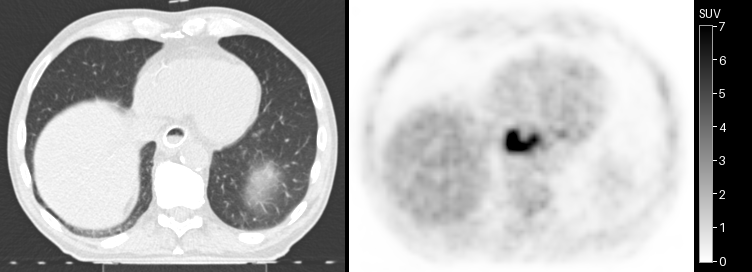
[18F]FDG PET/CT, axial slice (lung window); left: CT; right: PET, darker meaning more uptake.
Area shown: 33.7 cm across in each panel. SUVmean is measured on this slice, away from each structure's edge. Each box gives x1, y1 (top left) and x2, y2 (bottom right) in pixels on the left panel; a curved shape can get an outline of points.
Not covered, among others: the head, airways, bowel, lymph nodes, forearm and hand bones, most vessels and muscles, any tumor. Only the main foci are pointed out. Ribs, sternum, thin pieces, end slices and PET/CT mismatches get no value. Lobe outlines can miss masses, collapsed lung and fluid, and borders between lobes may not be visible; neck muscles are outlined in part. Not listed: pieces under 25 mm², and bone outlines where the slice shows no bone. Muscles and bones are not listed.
Level of the lung bases and upper abdomen.
Liver x1=35 y1=102 x2=137 y2=227: SUVmean 2.0. Left lower lobe x1=207 y1=82 x2=317 y2=230: SUVmean 0.4, well below the liver. Right lower lobe, outline 44,82 74,83 95,96 56,113 44,123 35,139 32,179 41,201 57,218 35,198 24,153 28,103 35,86 and outline 150,142 155,143 151,168 152,198 129,229 108,236 84,236 76,235 59,221 63,220 78,230 98,231 114,228 128,219 141,190 141,150, SUVmean 0.3, well below the liver. Right middle lobe, x1=38 y1=37 x2=161 y2=107, SUVmean 0.2, well below the liver. The left upper lobe is at outline 241,34 268,40 305,77 305,82 281,90 260,112 258,74 218,42 221,37, SUVmean 0.2, well below the liver. The myocardium is at outline 230,63 243,63 254,69 260,82 260,98 254,118 241,135 231,141 212,141 196,127 193,106 215,73, SUVmean 1.6, below the liver. Right atrium x1=136 y1=76 x2=174 y2=116: SUVmean 1.2, below the liver. The left ventricle is at x1=204 y1=69 x2=254 y2=132, SUVmean 1.5, below the liver. Right ventricle x1=156 y1=56 x2=229 y2=112: SUVmean 1.3, below the liver. Aorta x1=181 y1=143 x2=209 y2=169: SUVmean 1.5, below the liver. Inferior vena cava, x1=130 y1=117 x2=160 y2=141, SUVmean 1.4, below the liver.
There is a focus of increased uptake in the chest, near the midline, next to the aorta and the inferior vena cava (peak above SUV 7, the top of the scale), at x1=156 y1=129 x2=191 y2=154.